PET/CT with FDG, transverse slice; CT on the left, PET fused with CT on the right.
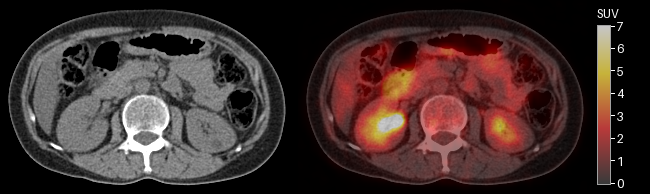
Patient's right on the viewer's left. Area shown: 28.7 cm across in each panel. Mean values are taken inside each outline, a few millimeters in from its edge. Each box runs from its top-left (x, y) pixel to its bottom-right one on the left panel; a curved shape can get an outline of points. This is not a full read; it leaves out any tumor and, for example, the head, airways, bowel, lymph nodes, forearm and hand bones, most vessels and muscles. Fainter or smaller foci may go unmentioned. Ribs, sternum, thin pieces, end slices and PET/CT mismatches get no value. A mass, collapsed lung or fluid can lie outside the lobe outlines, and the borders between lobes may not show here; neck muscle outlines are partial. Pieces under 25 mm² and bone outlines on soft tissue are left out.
The slice passes through the abdomen.
| Structure | Location | Uptake |
|---|---|---|
| left kidney | (186, 108) to (235, 151) | SUVmean about 2.4, above the liver |
| right kidney | (57, 96) to (107, 151) | SUVmean about 3.7, well above the liver |
| liver | (32, 44) to (65, 132) | SUVmean about 1.7 |
| pancreas | (119, 62) to (145, 78) | SUVmean about 2.1, above the liver |
| stomach | (123, 32) to (210, 60) | SUVmean about 1.4, below the liver |
| aorta | (134, 78) to (150, 92) | - |
| inferior vena cava | (116, 85) to (132, 97) | - |
| left deep back muscles | (153, 150) to (216, 177) | SUVmean about 0.6 |
| right deep back muscles | (79, 153) to (142, 177) | SUVmean about 0.7 |
| left psoas | (171, 108) to (181, 138) | - |
| right psoas | (111, 115) to (119, 140) | - |
| vertebra | (120, 95) to (169, 171) | SUVmean about 2.0 |
| right rib | (51, 142) to (61, 149) | - |
On PET there is increased uptake at (196, 119) to (207, 133), in or next to the left kidney (peak SUV 5.4 in this picture). On PET there is increased uptake at (71, 111) to (106, 141) and (95, 88) to (101, 95), in or next to the right kidney (brightest of these: peak over SUV 7, where the scale ends).
There is also increased uptake at (94, 73) to (112, 89) (peak SUV 4.6 in this picture).